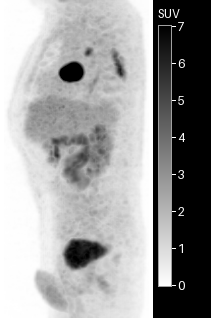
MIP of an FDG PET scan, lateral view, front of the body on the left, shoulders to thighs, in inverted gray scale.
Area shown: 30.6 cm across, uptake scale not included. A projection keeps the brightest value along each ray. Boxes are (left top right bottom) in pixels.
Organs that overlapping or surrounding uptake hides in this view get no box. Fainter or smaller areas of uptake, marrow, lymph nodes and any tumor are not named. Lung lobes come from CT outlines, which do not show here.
From top to bottom:
- Liver: (23 94 118 159); projected value about SUV 2.7
- Urinary bladder: (61 238 107 270); peak over SUV 7, where the scale ends
- Kidney region: (77 116 116 183); peak SUV 4.9 in this picture
Increased uptake at the level of the chest covers (57 61 85 83) (peak over SUV 7, where the scale ends). Increased uptake at the level of the chest covers (111 49 125 78) (peak SUV 6.3 in this picture). There is a focus of increased uptake at the level of the chest (peak SUV 5.7 in this picture), at (83 47 93 57).
There is also increased uptake at (64 145 89 182) and (51 136 67 159) on this projection (brightest of these: peak SUV 5.8 in this picture).